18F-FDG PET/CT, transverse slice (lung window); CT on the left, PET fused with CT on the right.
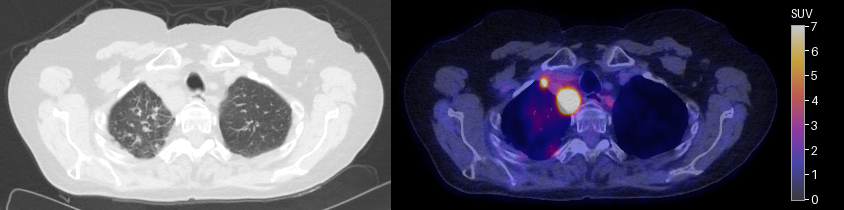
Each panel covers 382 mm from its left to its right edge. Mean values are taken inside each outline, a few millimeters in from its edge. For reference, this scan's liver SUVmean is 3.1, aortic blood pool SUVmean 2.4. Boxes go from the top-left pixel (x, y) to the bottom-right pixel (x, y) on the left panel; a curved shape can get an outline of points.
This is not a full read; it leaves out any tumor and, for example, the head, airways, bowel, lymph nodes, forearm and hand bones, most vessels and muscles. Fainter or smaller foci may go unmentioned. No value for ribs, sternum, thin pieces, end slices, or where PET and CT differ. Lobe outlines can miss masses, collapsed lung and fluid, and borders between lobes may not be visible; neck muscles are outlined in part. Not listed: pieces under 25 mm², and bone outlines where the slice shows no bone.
Lower neck and top of the chest.
Anatomy and uptake:
Left upper lobe: (219, 76) to (291, 157); SUVmean 0.7, well below the liver
Right upper lobe: (107, 82) to (174, 158); SUVmean 1.3, below the liver
Left deep back muscles: (199, 156) to (227, 180); SUVmean 1.0
Right deep back muscles: (160, 155) to (190, 181); SUVmean 1.0
Left clavicle: (211, 47) to (239, 66); SUVmean 0.8
Right clavicle: (146, 50) to (178, 69); SUVmean 0.9
Left scapula: outline (335, 109) (338, 113) (327, 121) (324, 138) (299, 163) (299, 167) (304, 172) (291, 172) (274, 178) (277, 170) (294, 164) (316, 146) (324, 132) (326, 114)
Right scapula: outline (56, 109) (68, 114) (71, 140) (85, 155) (105, 159) (118, 182) (109, 168) (97, 160) (84, 160) (79, 166) (78, 177) (68, 173) (74, 168) (77, 151) (68, 141) (64, 120) (53, 114)
Vertebrae (parts of three levels): (181, 101) to (208, 117) and (182, 116) to (210, 132) and (166, 139) to (190, 161) and (203, 140) to (225, 161) and (185, 148) to (203, 160)
Right ribs: (118, 81) to (137, 97) and (96, 115) to (105, 129) and (96, 135) to (104, 146) and (161, 143) to (173, 158) and (108, 152) to (123, 163)
Left ribs: (248, 73) to (270, 85) and (291, 102) to (302, 117) and (296, 123) to (302, 134) and (216, 141) to (227, 155) and (280, 141) to (294, 155)
There is a focus of increased uptake in the lower neck or upper chest, right of the midline, next to the right upper lobe and the spine (peak above SUV 7, the top of the scale), at (161, 86) to (186, 115). A focus of increased uptake lies in the chest, right of the midline, next to the right upper lobe, at (144, 77) to (153, 88); peak above SUV 7, the top of the scale.